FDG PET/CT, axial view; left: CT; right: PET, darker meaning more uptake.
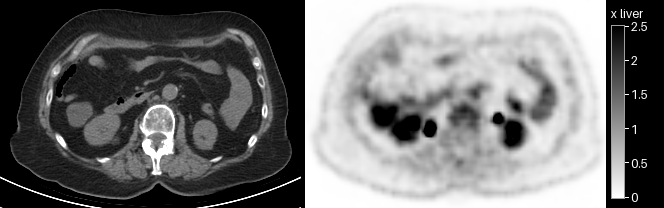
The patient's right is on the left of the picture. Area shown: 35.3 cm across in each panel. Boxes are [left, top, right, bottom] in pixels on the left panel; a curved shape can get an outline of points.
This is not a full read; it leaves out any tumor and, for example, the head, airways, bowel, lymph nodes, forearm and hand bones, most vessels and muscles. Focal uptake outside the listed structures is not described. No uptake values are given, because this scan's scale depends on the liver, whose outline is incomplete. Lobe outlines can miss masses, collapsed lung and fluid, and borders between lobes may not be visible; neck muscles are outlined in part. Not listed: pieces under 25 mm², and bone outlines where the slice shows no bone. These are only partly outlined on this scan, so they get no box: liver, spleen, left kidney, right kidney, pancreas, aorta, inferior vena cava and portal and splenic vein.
Abdominal level.
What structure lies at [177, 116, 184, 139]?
Left psoas.
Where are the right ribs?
At [46, 90, 51, 103] and [56, 133, 65, 147] and [97, 158, 108, 162].
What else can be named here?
Right psoas: [131, 123, 136, 141]
Left deep back muscles: [162, 150, 204, 177]
Right deep back muscles: [109, 153, 150, 177]
Left ribs: [257, 76, 264, 86] and [262, 104, 266, 116] and [248, 135, 256, 146] and [212, 157, 220, 161]
Vertebrae (parts of two levels): [141, 105, 174, 153] and [142, 139, 149, 149] and [145, 146, 167, 174]